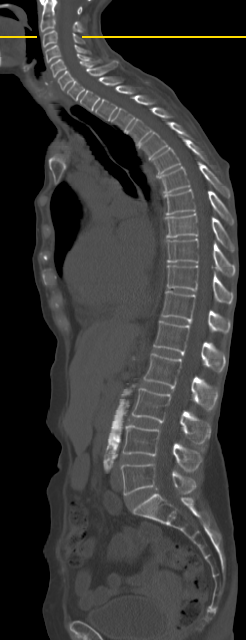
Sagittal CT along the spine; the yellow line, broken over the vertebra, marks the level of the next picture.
The slice is at C3.
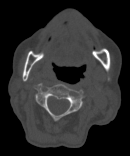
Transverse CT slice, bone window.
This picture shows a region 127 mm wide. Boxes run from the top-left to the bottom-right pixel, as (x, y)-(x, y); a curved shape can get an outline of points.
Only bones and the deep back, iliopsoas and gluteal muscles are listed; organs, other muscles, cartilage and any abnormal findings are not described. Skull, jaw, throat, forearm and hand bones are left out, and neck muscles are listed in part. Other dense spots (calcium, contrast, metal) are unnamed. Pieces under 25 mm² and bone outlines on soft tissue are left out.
Anatomy:
C3 vertebra: (35, 83)-(83, 120)